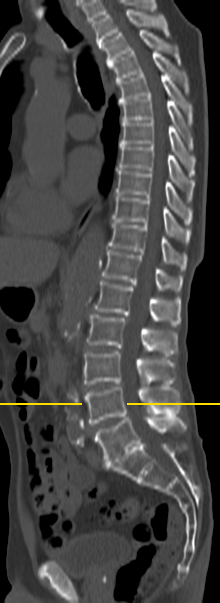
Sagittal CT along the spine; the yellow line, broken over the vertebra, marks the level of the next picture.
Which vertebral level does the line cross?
The line runs through the body of L4.
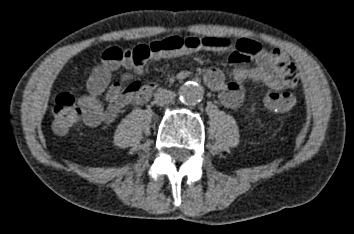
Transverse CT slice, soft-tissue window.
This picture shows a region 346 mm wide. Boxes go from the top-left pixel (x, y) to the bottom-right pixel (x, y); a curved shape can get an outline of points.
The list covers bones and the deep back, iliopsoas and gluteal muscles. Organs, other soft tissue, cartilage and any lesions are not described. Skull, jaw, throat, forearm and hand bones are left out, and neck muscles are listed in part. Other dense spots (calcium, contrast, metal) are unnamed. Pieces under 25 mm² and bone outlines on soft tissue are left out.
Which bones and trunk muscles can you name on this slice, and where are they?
L4 at (157, 109) to (203, 205). Part of L5: (149, 158) to (162, 176) and (197, 161) to (202, 179). The left paraspinal muscles are at (184, 172) to (245, 212). Right paraspinal muscles at (112, 167) to (169, 211). Left psoas muscle at (209, 107) to (237, 149). Right psoas muscle at (115, 109) to (152, 148).